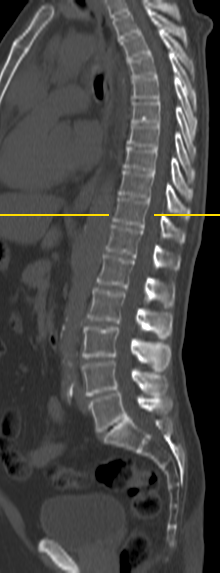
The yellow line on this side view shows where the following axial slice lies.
The slice is at T11.
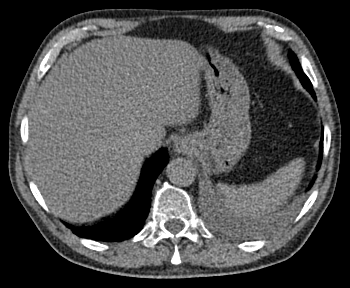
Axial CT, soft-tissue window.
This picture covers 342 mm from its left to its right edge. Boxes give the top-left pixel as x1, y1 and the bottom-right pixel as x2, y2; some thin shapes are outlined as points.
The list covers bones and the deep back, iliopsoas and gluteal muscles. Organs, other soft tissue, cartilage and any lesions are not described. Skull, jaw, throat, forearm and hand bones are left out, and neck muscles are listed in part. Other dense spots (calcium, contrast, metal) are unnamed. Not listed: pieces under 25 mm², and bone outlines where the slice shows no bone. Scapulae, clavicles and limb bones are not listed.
The part of T10 is at x1=172 y1=246 x2=179 y2=263. T11 vertebra at x1=144 y1=184 x2=197 y2=246. The left 7th rib is at x1=303 y1=59 x2=316 y2=86. Left 8th rib: x1=323 y1=127 x2=330 y2=154. The left 9th rib is at x1=295 y1=192 x2=316 y2=222. The left 10th rib is at x1=238 y1=241 x2=263 y2=251. The left 11th rib is at x1=197 y1=221 x2=211 y2=236. Right 7th rib at x1=38 y1=55 x2=53 y2=77. The right 8th rib is at x1=21 y1=118 x2=26 y2=143. The right 9th rib is at x1=31 y1=183 x2=48 y2=211. Right 10th rib at x1=83 y1=240 x2=108 y2=250. The right 11th rib is at x1=133 y1=222 x2=151 y2=240. Left deep back muscles: x1=182 y1=245 x2=235 y2=265. The right deep back muscles are at x1=116 y1=245 x2=169 y2=265.